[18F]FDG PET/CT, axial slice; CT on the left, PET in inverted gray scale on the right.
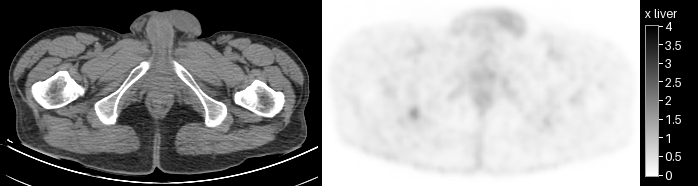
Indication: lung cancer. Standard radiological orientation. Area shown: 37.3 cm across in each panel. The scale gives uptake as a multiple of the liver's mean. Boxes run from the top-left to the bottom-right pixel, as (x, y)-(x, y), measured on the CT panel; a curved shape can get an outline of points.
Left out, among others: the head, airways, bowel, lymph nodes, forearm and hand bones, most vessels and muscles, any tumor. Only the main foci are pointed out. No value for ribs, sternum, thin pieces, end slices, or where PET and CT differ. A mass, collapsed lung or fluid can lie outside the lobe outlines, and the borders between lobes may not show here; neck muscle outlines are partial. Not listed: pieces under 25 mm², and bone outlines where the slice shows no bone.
Pelvic level.
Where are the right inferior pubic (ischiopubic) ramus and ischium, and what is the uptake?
Outline (143, 62) (149, 64) (148, 68) (118, 99) (115, 121) (111, 124) (102, 122) (96, 113) (95, 104) (115, 92) (131, 71); mean uptake 0.4 times the liver's.
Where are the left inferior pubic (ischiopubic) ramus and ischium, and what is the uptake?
Outline (173, 62) (185, 69) (207, 96) (225, 106) (226, 114) (217, 125) (206, 124) (206, 112) (202, 103) (174, 71); mean uptake 0.4 times the liver's.
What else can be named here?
Right gluteus maximus: (38, 116)-(137, 152); mean uptake 0.4 times the liver's
Right femur: (32, 71)-(82, 108); mean uptake 0.3 times the liver's
Left femur: (235, 80)-(284, 116); mean uptake 0.3 times the liver's
Left gluteus maximus: (177, 126)-(278, 154); mean uptake 0.3 times the liver's